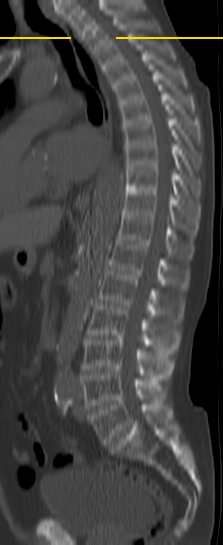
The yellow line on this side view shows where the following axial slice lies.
The line runs through the body of T2.
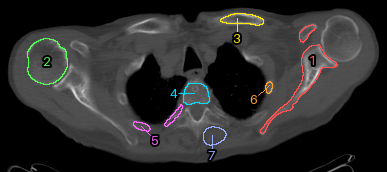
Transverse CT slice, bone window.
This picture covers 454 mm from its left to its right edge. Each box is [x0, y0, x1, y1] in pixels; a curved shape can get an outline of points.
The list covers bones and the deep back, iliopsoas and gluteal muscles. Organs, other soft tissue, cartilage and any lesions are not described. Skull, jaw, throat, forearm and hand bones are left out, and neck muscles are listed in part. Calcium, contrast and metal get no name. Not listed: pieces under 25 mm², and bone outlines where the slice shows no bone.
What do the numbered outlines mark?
1: left scapula
2: right humerus
3: left clavicle
4: T2 vertebra
5: right 3rd rib
6: left 2nd rib
7: left deep back muscles
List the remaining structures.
Part of T3: [170, 108, 226, 133]
Left 1st rib: [243, 51, 261, 65]
Left 3rd rib: [212, 106, 229, 123] and [248, 113, 263, 124]
Right 1st rib: [126, 56, 143, 75]
Right 2nd rib: [119, 93, 126, 105]
Right clavicle: [126, 19, 165, 34]
Left humerus: [320, 16, 361, 61]
Right scapula: outline 69,63 86,69 91,78 92,94 97,105 123,124 132,138 127,137 133,143 136,141 134,144 129,143 116,127 81,104 68,88 59,90 53,86 63,76 and [70, 41, 88, 57]
Right deep back muscles: [169, 128, 193, 146]